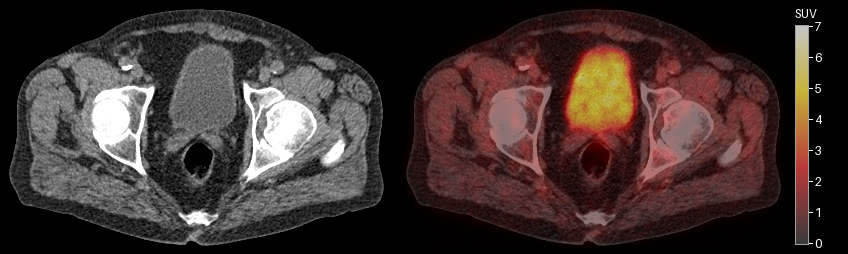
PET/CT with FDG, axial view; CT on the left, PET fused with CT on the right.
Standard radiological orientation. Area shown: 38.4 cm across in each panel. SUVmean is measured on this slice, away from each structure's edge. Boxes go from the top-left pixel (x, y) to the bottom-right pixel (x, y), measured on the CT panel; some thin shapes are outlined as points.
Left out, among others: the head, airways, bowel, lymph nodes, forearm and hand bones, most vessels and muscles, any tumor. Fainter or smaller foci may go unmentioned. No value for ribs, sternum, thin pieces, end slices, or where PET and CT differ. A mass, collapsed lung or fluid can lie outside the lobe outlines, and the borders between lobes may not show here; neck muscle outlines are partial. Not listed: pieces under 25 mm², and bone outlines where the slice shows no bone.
Pelvis.
[{"structure": "bladder", "location": "(169, 45) to (235, 131)", "uptake": "SUV up to 5.8 here"}, {"structure": "left external iliac or femoral artery", "location": "(271, 61) to (284, 72)"}, {"structure": "right external iliac or femoral artery", "location": "(119, 56) to (131, 69)"}, {"structure": "left external iliac or femoral vein", "location": "(259, 67) to (270, 82)"}, {"structure": "right external iliac or femoral vein", "location": "(131, 64) to (142, 79)"}, {"structure": "left gluteus maximus", "location": "(226, 163) to (362, 225)", "uptake": "mean SUV 0.7"}, {"structure": "right gluteus maximus", "location": "(34, 155) to (168, 225)", "uptake": "mean SUV 0.7"}, {"structure": "right gluteus medius", "location": "(28, 95) to (68, 154)", "uptake": "mean SUV 1.0"}, {"structure": "right gluteus minimus", "location": "(63, 96) to (94, 151)", "uptake": "mean SUV 1.0"}, {"structure": "left iliopsoas muscle", "location": "(279, 67) to (322, 95)", "uptake": "mean SUV 1.3"}, {"structure": "right iliopsoas muscle", "location": "(74, 58) to (124, 86)", "uptake": "mean SUV 1.2"}, {"structure": "left pelvic bone around the acetabulum", "location": "(242, 83) to (292, 182)", "uptake": "mean SUV 1.2"}, {"structure": "right iliac bone and acetabulum", "location": "(92, 86) to (153, 174)", "uptake": "mean SUV 0.9"}, {"structure": "coccyx or lowest sacrum", "location": "(183, 212) to (215, 225)"}, {"structure": "left femur", "location": "(263, 99) to (317, 153) and (323, 139) to (344, 164)", "uptake": "mean SUV 0.8"}, {"structure": "right femur", "location": "(89, 99) to (130, 136)", "uptake": "mean SUV 0.8"}]